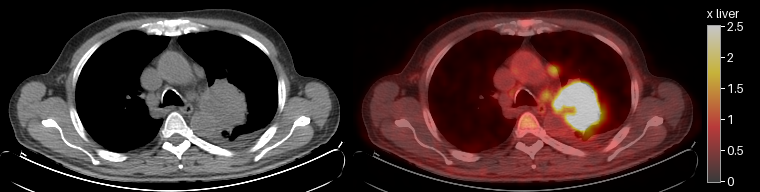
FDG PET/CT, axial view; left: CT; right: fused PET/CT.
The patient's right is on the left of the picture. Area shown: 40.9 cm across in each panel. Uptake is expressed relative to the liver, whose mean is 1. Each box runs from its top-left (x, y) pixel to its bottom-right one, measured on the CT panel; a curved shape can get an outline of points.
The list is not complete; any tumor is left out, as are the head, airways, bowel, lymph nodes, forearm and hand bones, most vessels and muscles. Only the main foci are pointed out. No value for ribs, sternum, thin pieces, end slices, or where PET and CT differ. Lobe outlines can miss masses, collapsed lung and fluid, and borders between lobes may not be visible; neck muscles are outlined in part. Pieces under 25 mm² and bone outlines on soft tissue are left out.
The slice passes through the chest.
Anatomy and uptake:
Lower lobe of the right lung: (146, 131) to (155, 140)
Upper lobe of the left lung: (181, 32) to (278, 123); about 0.3 x liver
Upper lobe of the right lung: (76, 32) to (166, 149); about 0.3 x liver
Aorta: (192, 85) to (241, 135) and (158, 52) to (191, 83); about 0.8 x liver away from the focus
Left paraspinal muscles: (183, 149) to (211, 167); about 0.5 x liver
Right paraspinal muscles: (146, 151) to (176, 169); about 0.5 x liver
Left scapula: outline (302, 116) (308, 118) (309, 120) (306, 124) (297, 125) (284, 140) (268, 149) (256, 159) (257, 155) (265, 148) (285, 138) (289, 134) (295, 121)
Right scapula: outline (47, 119) (51, 119) (57, 124) (63, 137) (70, 144) (85, 150) (98, 162) (94, 163) (91, 157) (83, 150) (69, 145) (63, 139) (56, 127) (45, 126) (42, 121)
Sternum: (157, 20) to (186, 35)
Vertebrae (parts of two levels): (163, 113) to (188, 136) and (181, 141) to (188, 145) and (163, 144) to (189, 158); about 1.1 x liver
Right ribs: (74, 44) to (97, 81) and (71, 110) to (84, 138) and (100, 151) to (125, 161)
Left ribs: (242, 35) to (267, 53) and (279, 81) to (284, 108) and (253, 127) to (275, 150) and outline (193, 134) (204, 142) (226, 151) (228, 154) (214, 153) (203, 149) (189, 139) (188, 136)
An area of increased uptake lies at the edge of the aorta, covering (198, 81) to (251, 135); peak above the display maximum of 2.5 x liver. Focal uptake in the chest, left of the midline, next to the upper lobe of the left lung, at (197, 66) to (205, 73): up to 1.7 x liver. A focus of increased uptake lies in the chest, left of the midline, at (190, 92) to (195, 98); up to 1.6 x liver.